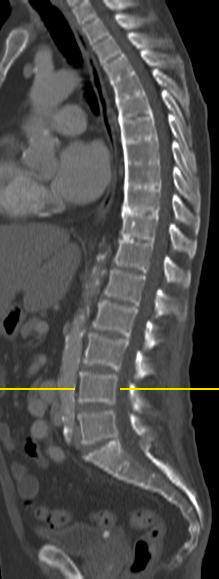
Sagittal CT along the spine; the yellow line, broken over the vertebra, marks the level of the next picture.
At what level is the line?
Level: L4.
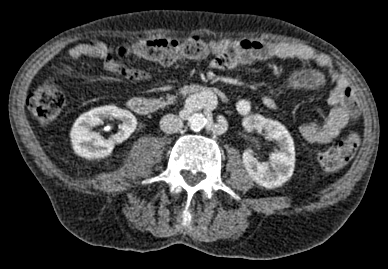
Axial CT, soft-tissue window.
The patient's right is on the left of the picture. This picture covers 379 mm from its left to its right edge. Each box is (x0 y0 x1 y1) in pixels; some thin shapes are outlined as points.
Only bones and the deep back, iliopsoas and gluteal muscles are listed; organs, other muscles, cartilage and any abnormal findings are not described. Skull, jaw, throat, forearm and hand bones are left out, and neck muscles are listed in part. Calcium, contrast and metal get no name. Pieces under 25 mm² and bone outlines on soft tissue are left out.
| Structure | Location |
|---|---|
| L4 | outline 184,136 203,136 215,142 220,151 220,180 240,198 212,187 208,197 207,191 201,187 188,203 188,191 181,184 174,186 164,180 142,183 167,169 174,145 |
| left paraspinal muscles | (193 198 247 240) |
| right paraspinal muscles | (124 188 181 235) |
| left psoas muscle | (227 147 250 190) |
| right psoas muscle | (125 136 166 175) |